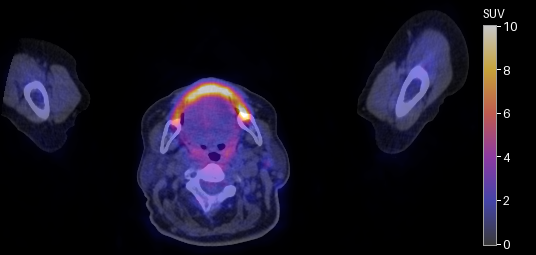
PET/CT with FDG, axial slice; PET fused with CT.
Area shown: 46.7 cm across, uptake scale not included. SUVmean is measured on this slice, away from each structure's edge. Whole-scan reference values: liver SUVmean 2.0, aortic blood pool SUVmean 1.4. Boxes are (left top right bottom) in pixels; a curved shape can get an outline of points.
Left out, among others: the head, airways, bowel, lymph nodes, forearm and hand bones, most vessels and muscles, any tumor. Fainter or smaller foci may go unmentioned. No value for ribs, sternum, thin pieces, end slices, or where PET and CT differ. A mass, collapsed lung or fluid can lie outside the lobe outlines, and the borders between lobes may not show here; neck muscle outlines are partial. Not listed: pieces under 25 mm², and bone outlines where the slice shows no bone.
Level of the upper cervical spine.
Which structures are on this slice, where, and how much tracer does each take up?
Left humerus (395 64 429 118): SUVmean 1.7. The right humerus is at (24 80 49 119), SUVmean 1.5. Cervical vertebrae (parts of two levels) at (184 164 231 211) and (224 186 234 194).
Increased uptake at the level of the upper neck, near the midline, in front of the spine covers (169 81 252 172) (peak above SUV 10, the top of the scale). Focal uptake at the level of the upper neck, near the midline, next to the spine, at (208 181 214 185): peak SUV 2.9 in this picture. At the edge of a vertebra, degenerative change or muscle can take up FDG; infection, inflammation or a tumor can look the same.